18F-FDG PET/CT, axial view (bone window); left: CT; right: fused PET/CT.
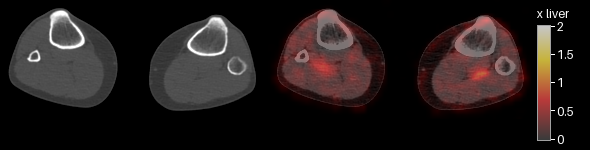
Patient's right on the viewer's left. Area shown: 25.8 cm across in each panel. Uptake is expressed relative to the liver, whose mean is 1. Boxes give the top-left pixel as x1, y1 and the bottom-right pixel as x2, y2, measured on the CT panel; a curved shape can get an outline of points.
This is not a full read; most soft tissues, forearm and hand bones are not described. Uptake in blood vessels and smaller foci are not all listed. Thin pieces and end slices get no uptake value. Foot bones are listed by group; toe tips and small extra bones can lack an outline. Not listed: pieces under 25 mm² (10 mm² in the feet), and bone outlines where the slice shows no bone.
Lower legs.
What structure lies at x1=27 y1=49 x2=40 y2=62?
Right fibula.
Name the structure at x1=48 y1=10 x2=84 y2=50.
Right tibia, mean uptake 0.1 times the liver's.
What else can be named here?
Left fibula: x1=227 y1=56 x2=247 y2=75; mean uptake 0.1 times the liver's
Left tibia: x1=187 y1=17 x2=228 y2=56; mean uptake 0.1 times the liver's